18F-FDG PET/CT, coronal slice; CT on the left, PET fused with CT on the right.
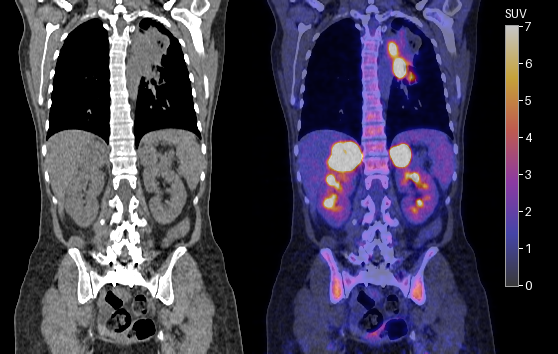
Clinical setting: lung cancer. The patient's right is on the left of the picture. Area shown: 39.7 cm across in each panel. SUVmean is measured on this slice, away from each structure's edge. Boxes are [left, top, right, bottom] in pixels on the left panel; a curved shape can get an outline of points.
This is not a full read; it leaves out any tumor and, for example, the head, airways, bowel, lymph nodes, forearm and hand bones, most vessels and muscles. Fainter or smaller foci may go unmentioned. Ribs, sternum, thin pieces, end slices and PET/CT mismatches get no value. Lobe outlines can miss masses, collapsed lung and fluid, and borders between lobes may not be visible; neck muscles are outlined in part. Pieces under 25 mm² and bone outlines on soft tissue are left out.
The plane lies in the back part of the trunk.
| Structure | Location | Uptake |
|---|---|---|
| left kidney | [143, 163, 186, 224] | mean SUV 2.7, above the liver |
| right kidney | [65, 167, 103, 226] | mean SUV 4.1, well above the liver |
| liver | [46, 129, 98, 218] | - |
| lower lobe of the left lung | [134, 67, 200, 145] | mean SUV 0.6, well below the liver |
| lower lobe of the right lung | [46, 56, 109, 141] | mean SUV 0.5, well below the liver |
| upper lobe of the left lung | outline 143,19 157,22 178,41 186,68 161,66 161,56 166,53 169,39 167,36 161,35 155,27 151,29 148,27 146,31 140,33 139,24 | mean SUV 0.7, below the liver |
| upper lobe of the right lung | [55, 19, 108, 68] | mean SUV 0.4, well below the liver |
| pancreas | [163, 157, 170, 164] | - |
| spleen | [143, 129, 201, 186] | mean SUV 2.0, above the liver |
| aorta | [126, 45, 148, 102] | mean SUV 1.3 away from the focus, below the liver |
| left paraspinal muscles | [123, 0, 136, 8] | mean SUV 0.9 |
| right paraspinal muscles | [97, 0, 113, 12] | mean SUV 0.8 |
| left gluteus maximus | [179, 298, 212, 353] | mean SUV 0.7 |
| right gluteus maximus | [43, 287, 82, 353] | mean SUV 0.6 |
| left gluteus medius | [173, 255, 199, 316] | mean SUV 0.6 |
| right gluteus medius | [55, 253, 76, 312] | mean SUV 0.6 |
| left iliacus muscle | [160, 258, 169, 272] | - |
| left psoas muscle | [139, 185, 141, 196] | - |
| left pelvic bone | outline 184,245 186,250 174,262 170,272 172,301 169,304 165,304 156,297 158,281 167,271 177,247 183,247 and [158, 332, 162, 340] | mean SUV 3.3 |
| right pelvic bone | [68, 247, 92, 302] | mean SUV 3.3 |
| sacrum | [90, 270, 156, 295] | mean SUV 1.2 |
| left clavicle | [164, 0, 174, 8] | - |
| right clavicle | [54, 0, 70, 10] | - |
| left humerus | [190, 0, 208, 16] | mean SUV 0.6 |
| left scapula | [171, 7, 202, 55] and [204, 77, 207, 96] | mean SUV 1.2 |
| right scapula | outline 47,22 52,22 53,24 61,24 63,22 63,27 58,27 57,29 54,29 48,36 42,64 42,81 40,88 42,102 38,102 41,80 41,62 46,40 and [38, 0, 43, 1] | mean SUV 0.9 |
| vertebrae (parts of 18 levels) | [116, 0, 120, 3] and [114, 6, 126, 12] and [99, 9, 117, 21] and [124, 11, 138, 20] and [111, 22, 128, 40] and [110, 41, 127, 53] and [109, 52, 124, 66] and [110, 67, 124, 80] and [110, 81, 126, 95] and [111, 94, 129, 108] and [110, 109, 131, 123] and [109, 124, 132, 138] and [110, 140, 134, 154] and [110, 157, 136, 173] and [113, 174, 135, 188] and [109, 197, 121, 220] and [130, 197, 137, 209] and [110, 212, 115, 224] and outline 134,212 139,219 145,221 145,224 143,226 134,225 131,241 129,230 126,228 121,230 120,237 116,241 116,227 119,227 122,221 125,223 128,221 131,225 and [101, 219, 104, 224] and [110, 230, 114, 241] and outline 135,232 137,232 138,234 139,242 134,243 133,246 135,248 130,254 125,240 127,240 129,243 133,242 and [112, 238, 123, 252] and [92, 247, 115, 263] and outline 138,247 140,249 140,256 145,259 141,263 138,263 140,257 134,256 134,261 131,266 131,269 133,271 131,269 129,271 127,268 132,261 133,253 and [115, 266, 123, 269] | mean SUV 2.6 |
| right ribs | [104, 24, 109, 29] and [60, 34, 66, 40] and [108, 37, 110, 42] and [54, 51, 57, 59] and [50, 69, 53, 78] and [48, 84, 52, 93] and [48, 99, 50, 108] and [45, 120, 48, 130] and [43, 144, 44, 154] and [44, 172, 47, 181] and [53, 197, 56, 203] | - |
| left ribs | [139, 11, 150, 16] and [156, 17, 169, 27] and [130, 26, 133, 31] and [179, 39, 184, 46] and [184, 54, 188, 63] and [189, 73, 192, 80] and [191, 88, 195, 96] and [194, 103, 198, 111] and [197, 122, 200, 130] and [202, 144, 204, 153] and [201, 172, 204, 179] and [193, 197, 197, 203] | - |
On PET there is increased uptake at [151, 172, 174, 188] and [160, 199, 170, 213], in or next to the left kidney (brightest of these: peak above the display maximum of SUV 7). Increased uptake in or close to the right kidney lies at [70, 193, 87, 211] and [73, 174, 89, 190]; brightest of these: peak above the display maximum of SUV 7.
Increased uptake at the edge of the aorta covers [135, 39, 164, 81] (peak above the display maximum of SUV 7).
Further areas of uptake in the abdomen or pelvis: [74, 140, 110, 179] and [137, 144, 158, 168]; highest among them: peak above the display maximum of SUV 7.